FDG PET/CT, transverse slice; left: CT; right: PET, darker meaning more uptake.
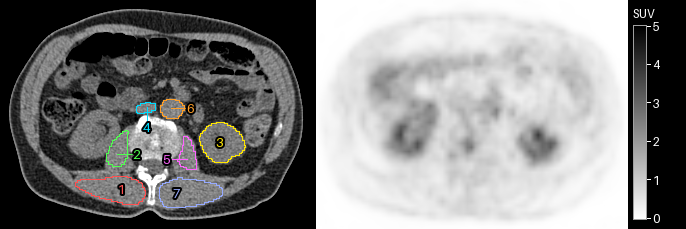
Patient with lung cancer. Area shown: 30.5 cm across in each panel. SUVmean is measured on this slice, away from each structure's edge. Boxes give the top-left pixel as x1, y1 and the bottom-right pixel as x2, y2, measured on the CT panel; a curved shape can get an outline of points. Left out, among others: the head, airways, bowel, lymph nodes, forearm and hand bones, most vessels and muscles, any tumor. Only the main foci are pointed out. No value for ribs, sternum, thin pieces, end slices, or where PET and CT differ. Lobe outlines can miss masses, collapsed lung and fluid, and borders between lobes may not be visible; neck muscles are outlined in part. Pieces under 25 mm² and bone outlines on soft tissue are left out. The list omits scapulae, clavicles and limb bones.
Abdominal level.
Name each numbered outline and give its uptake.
1: right deep back muscles, SUVmean about 0.6
2: right psoas, SUVmean about 0.8
3: left kidney, SUVmean about 2.5
4: inferior vena cava
5: left psoas, SUVmean about 0.6
6: aorta, SUVmean about 1.7
7: left deep back muscles, SUVmean about 0.5
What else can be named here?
Right kidney: x1=69 y1=110 x2=118 y2=156; SUVmean about 2.5
Vertebrae (parts of two levels): x1=135 y1=116 x2=176 y2=132 and x1=137 y1=165 x2=143 y2=172 and outline 141,171 152,179 158,175 165,175 163,180 154,185 154,193 152,194 154,201 152,204 147,203 149,188 146,182 138,177 138,173